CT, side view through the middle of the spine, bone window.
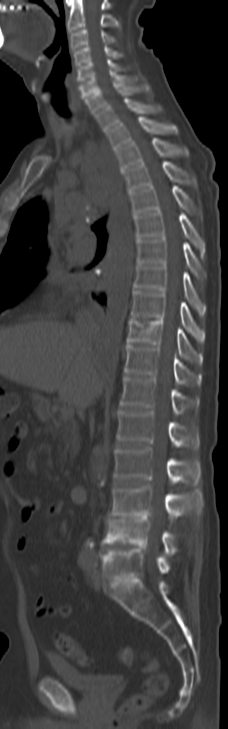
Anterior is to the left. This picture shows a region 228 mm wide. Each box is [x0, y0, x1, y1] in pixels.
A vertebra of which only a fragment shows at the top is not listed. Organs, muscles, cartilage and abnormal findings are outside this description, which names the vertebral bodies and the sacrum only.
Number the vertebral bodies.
C2 at [67, 0, 85, 32] (only partly shown). C3: [71, 31, 88, 47]. The C4 vertebra is at [74, 48, 90, 62]. C5: [77, 65, 94, 80]. C6: [80, 81, 97, 95]. C7 at [86, 93, 105, 110]. The T1 vertebra is at [98, 109, 116, 128]. The T2 vertebra is at [108, 126, 129, 145]. The T3 vertebra is at [117, 145, 141, 166]. The T4 vertebra is at [125, 166, 150, 188]. T5: [131, 189, 159, 212]. T6: [136, 213, 164, 236]. T7 at [137, 240, 166, 263]. T8 at [136, 267, 166, 290]. T9 at [133, 293, 164, 317]. T10 at [128, 321, 161, 344]. T11: [125, 347, 159, 374]. T12 at [122, 378, 156, 406]. The L1 vertebra is at [117, 412, 153, 440]. The L2 vertebra is at [114, 450, 151, 476]. The L3 vertebra is at [114, 486, 151, 515]. The L4 vertebra is at [109, 518, 149, 543]. The L5 vertebra is at [104, 549, 142, 580]. The sacrum and coccyx are at [110, 576, 195, 719].